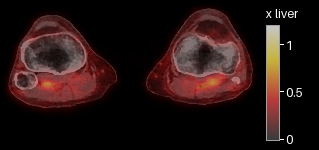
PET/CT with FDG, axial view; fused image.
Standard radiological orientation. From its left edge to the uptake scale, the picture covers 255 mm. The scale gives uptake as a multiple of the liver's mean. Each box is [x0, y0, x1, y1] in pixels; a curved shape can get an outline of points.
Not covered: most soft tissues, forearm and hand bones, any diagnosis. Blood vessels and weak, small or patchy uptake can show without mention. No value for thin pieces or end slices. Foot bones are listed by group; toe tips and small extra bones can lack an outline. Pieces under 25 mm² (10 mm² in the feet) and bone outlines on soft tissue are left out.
At or near the knees.
Left fibula: [231, 76, 240, 81]. Right fibula, [15, 70, 37, 89], mean uptake 0.1 times the liver's. Left tibia [173, 33, 240, 77]: mean uptake 0.1 times the liver's. Right tibia [21, 32, 84, 75]: mean uptake 0.1 times the liver's.